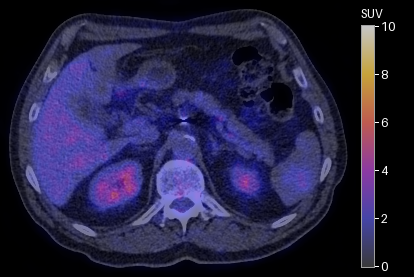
PET/CT with FDG, axial slice; PET fused with CT.
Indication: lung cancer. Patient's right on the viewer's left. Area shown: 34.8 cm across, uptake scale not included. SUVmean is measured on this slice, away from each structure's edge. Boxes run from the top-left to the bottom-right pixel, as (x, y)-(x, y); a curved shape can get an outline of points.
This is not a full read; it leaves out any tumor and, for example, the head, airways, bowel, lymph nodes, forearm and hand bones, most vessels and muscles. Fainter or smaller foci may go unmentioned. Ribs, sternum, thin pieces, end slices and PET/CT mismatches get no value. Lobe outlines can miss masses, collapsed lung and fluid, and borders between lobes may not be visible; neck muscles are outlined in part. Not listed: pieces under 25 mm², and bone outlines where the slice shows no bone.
Abdominal level.
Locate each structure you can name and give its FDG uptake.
| Structure | Location | Uptake |
|---|---|---|
| left adrenal gland | (209, 135)-(230, 154) | - |
| right adrenal gland | (137, 147)-(147, 151) | - |
| gallbladder | (79, 98)-(110, 123) | SUVmean 1.3 |
| left kidney | (229, 165)-(259, 194) | SUVmean 3.2 |
| right kidney | (88, 159)-(142, 209) | SUVmean 3.3 |
| liver | (32, 42)-(138, 204) | SUVmean 2.2 |
| pancreas | outline (177, 90) (199, 90) (213, 96) (222, 108) (230, 110) (254, 135) (270, 145) (272, 163) (266, 163) (240, 147) (225, 120) (187, 100) (174, 103) (172, 95) | SUVmean 1.4 |
| spleen | (271, 132)-(319, 204) | SUVmean 1.5 |
| stomach | (125, 56)-(175, 91) | SUVmean 1.1 |
| aorta | (171, 133)-(198, 158) | SUVmean 1.5 |
| inferior vena cava | (131, 128)-(159, 143) | - |
| portal and splenic vein | (120, 118)-(145, 134) and (220, 132)-(236, 143) | - |
| left deep back muscles | (189, 219)-(262, 249) | SUVmean 0.7 |
| right deep back muscles | (108, 224)-(178, 249) | SUVmean 0.7 |
| vertebra | (157, 161)-(208, 231) | SUVmean 2.1 |
| right ribs | (45, 67)-(56, 80) and (29, 102)-(39, 120) and (26, 164)-(39, 191) and (132, 200)-(162, 224) and (72, 224)-(93, 235) | - |
| left ribs | (293, 67)-(305, 86) and (314, 107)-(322, 121) and (320, 156)-(330, 180) and (203, 194)-(228, 215) and (273, 213)-(296, 226) | - |
Increased uptake in or close to the left kidney lies at (243, 178)-(247, 186); peak SUV 4.6 in this picture. On PET there is increased uptake at (100, 185)-(104, 190), (109, 190)-(119, 199) and (120, 171)-(133, 192), in or next to the right kidney (brightest of these: peak SUV 5.1 in this picture).